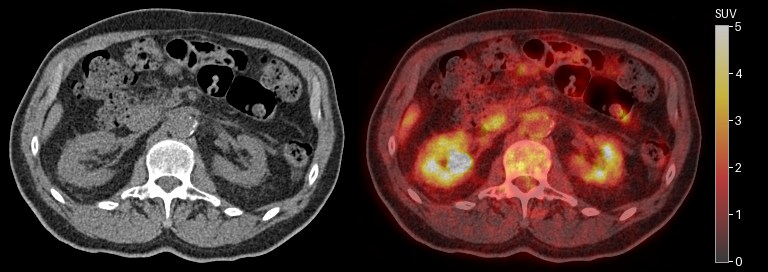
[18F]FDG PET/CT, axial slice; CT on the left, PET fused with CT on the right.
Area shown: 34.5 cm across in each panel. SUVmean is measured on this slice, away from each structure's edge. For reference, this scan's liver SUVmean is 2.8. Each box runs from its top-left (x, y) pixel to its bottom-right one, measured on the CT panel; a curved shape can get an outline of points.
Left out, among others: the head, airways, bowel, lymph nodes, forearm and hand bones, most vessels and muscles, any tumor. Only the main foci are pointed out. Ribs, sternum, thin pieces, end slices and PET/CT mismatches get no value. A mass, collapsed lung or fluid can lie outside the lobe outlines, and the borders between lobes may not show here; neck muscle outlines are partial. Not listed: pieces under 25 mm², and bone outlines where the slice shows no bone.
Abdomen.
| Structure | Location | Uptake |
|---|---|---|
| left kidney | (214, 135) to (265, 184) | SUVmean 3.0, similar to the liver |
| right kidney | (57, 132) to (115, 186) | SUVmean 3.5, above the liver |
| liver | (43, 104) to (62, 137) | - |
| pancreas | (151, 90) to (175, 109) | - |
| aorta | (168, 110) to (196, 137) | SUVmean 2.1, below the liver |
| inferior vena cava | (145, 115) to (155, 129) | - |
| left deep back muscles | (174, 202) to (250, 243) | SUVmean 0.9 |
| right deep back muscles | (75, 202) to (162, 240) | SUVmean 0.8 |
| left psoas | (196, 161) to (211, 186) | - |
| right psoas | (132, 158) to (144, 181) | - |
| vertebra | outline (162, 141) (181, 142) (191, 150) (193, 166) (188, 181) (200, 192) (215, 196) (218, 204) (205, 198) (172, 197) (166, 217) (165, 201) (159, 195) (122, 197) (126, 190) (148, 183) (146, 155) | SUVmean 2.7 |
| right ribs | (32, 136) to (38, 154) and (51, 189) to (64, 201) and (99, 201) to (118, 208) | - |
| left ribs | (309, 164) to (318, 183) and (263, 207) to (278, 218) and (225, 209) to (242, 214) | - |
On PET there is increased uptake at (239, 169) to (246, 177) and (247, 146) to (254, 159), in or next to the left kidney (brightest of these: peak above SUV 5, the top of the scale). On PET there is increased uptake at (69, 159) to (93, 179) and (91, 148) to (113, 174), in or next to the right kidney (highest among them: peak above SUV 5, the top of the scale).